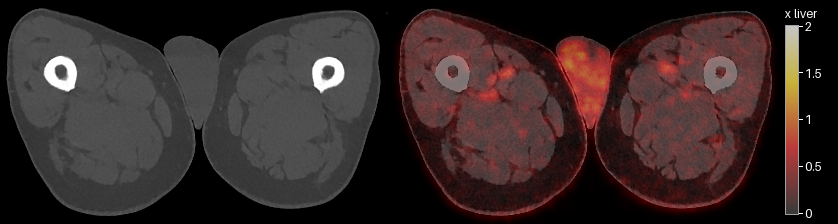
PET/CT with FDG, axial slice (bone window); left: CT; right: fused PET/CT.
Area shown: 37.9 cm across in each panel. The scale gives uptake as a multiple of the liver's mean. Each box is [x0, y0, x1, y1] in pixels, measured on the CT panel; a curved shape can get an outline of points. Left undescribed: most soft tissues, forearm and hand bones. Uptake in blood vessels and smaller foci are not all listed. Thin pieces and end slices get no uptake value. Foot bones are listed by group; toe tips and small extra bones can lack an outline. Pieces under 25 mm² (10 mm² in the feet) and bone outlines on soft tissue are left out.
Thighs.
The left femur is at [312, 55, 344, 92], mean uptake 0.1 times the liver's. Right femur [43, 53, 77, 91]: mean uptake 0.1 times the liver's.